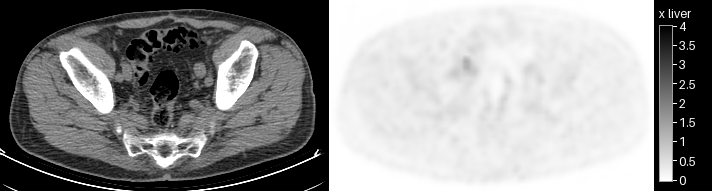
FDG PET/CT, axial slice; left: CT; right: PET, darker meaning more uptake.
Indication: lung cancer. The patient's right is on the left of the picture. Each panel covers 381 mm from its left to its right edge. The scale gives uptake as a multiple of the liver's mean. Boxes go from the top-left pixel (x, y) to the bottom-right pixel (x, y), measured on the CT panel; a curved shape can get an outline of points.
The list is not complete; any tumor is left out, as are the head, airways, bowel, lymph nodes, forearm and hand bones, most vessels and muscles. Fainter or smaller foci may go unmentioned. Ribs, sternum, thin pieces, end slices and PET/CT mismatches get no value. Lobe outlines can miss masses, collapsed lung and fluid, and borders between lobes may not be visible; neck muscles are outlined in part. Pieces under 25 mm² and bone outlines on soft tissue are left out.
Pelvis.
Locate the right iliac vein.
At (123, 68) to (131, 80).
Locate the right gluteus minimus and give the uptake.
Outline (45, 57) (56, 60) (66, 79) (89, 102) (91, 110) (79, 106) (57, 87) (43, 61); mean uptake 0.4 times the liver's.
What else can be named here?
Right gluteus maximus: (37, 122) to (131, 166); mean uptake 0.3 times the liver's
Left gluteus maximus: (200, 119) to (290, 163); mean uptake 0.2 times the liver's
Right ilium: (59, 48) to (112, 113); mean uptake 0.5 times the liver's
Left iliopsoas: (213, 28) to (262, 63); mean uptake 0.3 times the liver's
Left ilium: (216, 41) to (257, 109); mean uptake 0.4 times the liver's
Left gluteus minimus: outline (267, 49) (273, 49) (280, 54) (272, 76) (259, 93) (250, 101) (242, 103) (240, 99) (258, 76) (262, 57); mean uptake 0.2 times the liver's
Left iliac artery: (206, 74) to (212, 83)
Right iliopsoas: outline (65, 38) (86, 41) (104, 51) (113, 61) (112, 75) (105, 76) (80, 51) (59, 48) (57, 42); mean uptake 0.3 times the liver's
Left iliac vein: (194, 63) to (205, 77)
Right gluteus medius: (26, 64) to (96, 125); mean uptake 0.3 times the liver's
Sacrum: (124, 134) to (205, 167); mean uptake 0.3 times the liver's
Right iliac artery: (115, 72) to (123, 81)
Left gluteus medius: (230, 54) to (299, 125); mean uptake 0.3 times the liver's